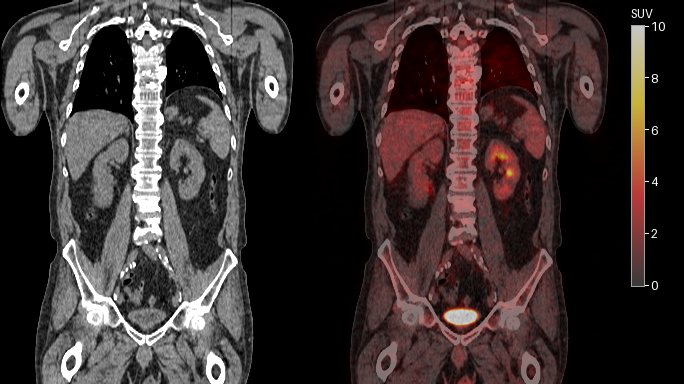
18F-FDG PET/CT, coronal view; left: CT; right: fused PET/CT.
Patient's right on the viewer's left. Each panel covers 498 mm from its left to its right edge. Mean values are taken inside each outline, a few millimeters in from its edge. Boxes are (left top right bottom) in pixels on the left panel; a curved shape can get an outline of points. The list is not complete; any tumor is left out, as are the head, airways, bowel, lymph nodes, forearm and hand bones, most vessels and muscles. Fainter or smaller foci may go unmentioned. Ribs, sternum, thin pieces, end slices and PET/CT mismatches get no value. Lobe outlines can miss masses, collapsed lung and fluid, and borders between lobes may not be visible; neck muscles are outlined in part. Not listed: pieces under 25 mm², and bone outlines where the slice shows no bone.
The plane lies in the back part of the trunk.
Right adrenal: (122 126 129 136). The bladder is at (128 309 165 327), peak above the display maximum of SUV 10. The left kidney is at (169 139 204 199), mean SUV 2.8. The right kidney is at (93 139 128 207), mean SUV 1.8. The liver is at (65 111 127 181), mean SUV 1.9. Lower lobe of the left lung, (166 28 220 96), mean SUV 1.2. The lower lobe of the right lung is at (71 43 132 121), mean SUV 0.6. The upper lobe of the right lung is at (86 26 126 57), mean SUV 0.5. Spleen, (197 96 229 158), mean SUV 2.0. Stomach with its contents at (164 107 177 121). The left iliac artery is at (155 245 170 269) and (170 272 175 280), mean SUV 1.3. The left external iliac artery is at (176 290 180 301). Right iliac artery: (121 262 130 274). Right external iliac artery: (114 287 118 299). Left iliac vein (142 244 156 259): mean SUV 1.4. The left external iliac vein is at (172 296 177 306). The right iliac vein is at (127 247 137 261). Right external iliac vein at (117 294 122 304). Left paraspinal muscles (149 4 170 23): mean SUV 0.6. The right paraspinal muscles are at (123 4 143 23), mean SUV 0.6. Left gluteus medius, (225 281 239 314), mean SUV 0.8. Right gluteus medius, (53 273 64 312), mean SUV 0.8. Left gluteus minimus (216 275 231 319): mean SUV 0.8. Right gluteus minimus (65 264 76 310): mean SUV 0.8. Left iliopsoas muscle, outline 164,185 167,185 174,202 191,269 194,272 204,270 214,258 218,255 223,255 219,271 195,299 184,299 177,273 169,256 166,229 164,228 and (196 326 215 355), mean SUV 0.8. Right iliopsoas muscle, outline 124,191 128,193 129,197 127,241 122,263 111,285 111,291 109,295 103,297 87,278 86,273 82,271 77,251 79,249 90,262 100,261 107,234 115,220 117,208 and (80 330 92 347), mean SUV 0.8. The left pelvic bone is at outline 227,249 236,258 235,265 224,275 209,310 207,312 196,312 191,317 187,327 181,327 180,329 168,327 151,346 148,346 145,342 145,337 149,333 155,332 163,326 173,316 182,302 195,302 208,285 211,284 211,281 223,265, mean SUV 1.2. Right iliac bone, acetabulum and superior pubic ramus, outline 70,240 73,240 76,259 88,282 97,294 103,298 110,298 116,305 120,316 133,330 143,335 144,342 142,344 138,344 123,325 112,327 108,323 104,323 97,312 82,306 82,296 76,277 68,260 62,254 65,245, mean SUV 1.1. Left femur (206 352 224 383) and (190 315 204 331): mean SUV 0.8. Right femur (61 341 80 379) and (86 309 101 325): mean SUV 0.6. Left humerus (265 75 277 98): mean SUV 0.7. The right humerus is at (15 82 28 104), mean SUV 1.1. Left scapula outline 195,4 197,4 202,13 206,13 208,17 217,22 218,29 222,34 229,34 231,36 231,42 228,46 226,46 219,35 217,26 209,20 207,16 206,18 204,14 199,14 199,11 194,6: mean SUV 1.5. The right scapula is at outline 94,6 97,9 96,12 87,15 85,20 82,21 73,32 69,46 66,50 62,50 59,46 60,41 69,38 74,26 81,21 87,13 90,13, mean SUV 1.3. Vertebrae (parts of 15 levels), (143 2 146 8) and (144 15 148 21) and (128 17 133 23) and (161 19 165 25) and (136 22 156 31) and (135 32 143 40) and (149 32 160 38) and (135 47 158 61) and (135 62 160 76) and (134 77 160 89) and (133 90 160 102) and (134 105 162 117) and (135 118 162 134) and (136 135 160 153) and (135 154 160 171) and (134 174 160 190) and (134 195 158 211) and (136 217 160 233), mean SUV 2.4. Right ribs at (107 17 123 23) and (86 24 104 38) and (126 30 133 36) and (131 43 135 51) and (80 45 87 57) and (76 62 81 74) and (72 81 78 91) and (65 105 70 117) and (61 135 64 145) and (63 167 67 175). Left ribs at outline 174,19 181,19 182,21 188,22 189,24 195,24 202,30 206,38 188,25 172,23 and (163 30 171 36) and (157 43 162 51) and (206 45 212 55) and (213 64 219 76) and (219 82 224 93) and (225 107 229 121) and (231 137 235 149) and (227 169 231 179).
Increased uptake in or close to the left kidney lies at (176 150 193 160) and (191 169 198 177); brightest of these: SUV up to 8.2 here.